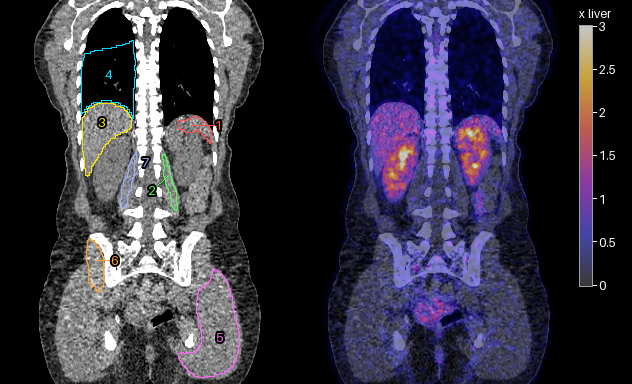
PET/CT with FDG, coronal slice; CT on the left, PET fused with CT on the right.
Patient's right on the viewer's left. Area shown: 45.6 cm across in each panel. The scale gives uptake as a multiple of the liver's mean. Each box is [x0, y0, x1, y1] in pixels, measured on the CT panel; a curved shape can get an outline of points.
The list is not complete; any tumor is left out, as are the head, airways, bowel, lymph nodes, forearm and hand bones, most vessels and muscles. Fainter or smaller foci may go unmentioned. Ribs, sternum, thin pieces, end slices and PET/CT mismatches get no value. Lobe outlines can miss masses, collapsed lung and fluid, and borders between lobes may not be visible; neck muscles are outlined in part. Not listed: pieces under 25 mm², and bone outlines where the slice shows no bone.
The plane lies in the back part of the trunk.
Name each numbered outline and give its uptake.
1: spleen, mean uptake 1.1 times the liver's
2: left psoas, mean uptake 0.3 times the liver's
3: liver, here 1.0 times the whole liver's mean
4: right lower lobe, mean uptake 0.3 times the liver's
5: left gluteus maximus, mean uptake 0.2 times the liver's
6: right gluteus medius, mean uptake 0.2 times the liver's
7: right psoas, mean uptake 0.2 times the liver's
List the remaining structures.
Left kidney: [168, 128, 202, 185]; mean uptake 1.6 times the liver's
Right kidney: [92, 138, 129, 201]; mean uptake 1.7 times the liver's
Left lower lobe: [159, 29, 213, 127]; mean uptake 0.3 times the liver's
Left upper lobe: [162, 7, 208, 44]; mean uptake 0.3 times the liver's
Right upper lobe: [84, 9, 133, 52]; mean uptake 0.3 times the liver's
Left deep back muscles: [149, 0, 164, 12]
Right deep back muscles: [126, 0, 143, 12]; mean uptake 0.3 times the liver's
Right gluteus maximus: [57, 265, 111, 379]; mean uptake 0.2 times the liver's
Left gluteus medius: [192, 239, 212, 277]; mean uptake 0.2 times the liver's
Left ilium: [175, 232, 202, 285]; mean uptake 0.4 times the liver's
Left ischium: [186, 334, 192, 346]
Right ilium: outline 93,233 102,233 110,243 111,253 115,262 114,267 119,280 116,285 107,286 104,252 98,243 90,238; mean uptake 0.5 times the liver's
Right ischium: [105, 331, 115, 349]
Sacrum: [114, 240, 177, 280]; mean uptake 0.5 times the liver's
Left scapula: outline 226,0 230,0 228,9 223,16 224,33 230,38 228,46 225,46 223,42 223,23 217,13 214,12 221,12 225,6 and [195, 0, 202, 6]
Right scapula: outline 70,0 73,0 73,5 76,7 84,7 85,6 86,6 87,5 87,4 89,4 89,5 86,6 85,7 85,8 82,9 81,10 81,11 78,13 78,14 74,19 74,20 72,23 72,42 70,45 70,47 69,48 69,49 66,49 66,48 65,47 65,41 68,40 69,39 69,38 71,36 71,25 72,24 74,19 76,17 76,10 74,8 73,8 73,7 72,6 71,6 70,5 70,4 69,3 69,1
Vertebrae (parts of 15 levels): [159, 1, 164, 8] and [140, 7, 152, 15] and [132, 15, 143, 25] and [149, 15, 159, 24] and [137, 25, 141, 34] and [151, 25, 155, 34] and [151, 41, 155, 53] and [139, 43, 142, 53] and [139, 56, 155, 68] and [137, 70, 156, 81] and [137, 84, 145, 94] and [149, 84, 155, 94] and [137, 97, 144, 109] and [150, 97, 156, 109] and [150, 111, 158, 125] and [137, 113, 145, 127] and [151, 128, 161, 141] and [135, 129, 145, 144] and [154, 145, 160, 162] and [137, 147, 144, 162] and [139, 166, 142, 175] and [154, 166, 159, 176] and [135, 188, 141, 195] and [156, 188, 161, 195] and [123, 205, 141, 217] and [154, 207, 171, 217] and [128, 223, 141, 238] and [153, 223, 165, 239]; mean uptake 0.5 times the liver's
Right ribs: outline 114,1 119,1 121,5 112,6 111,8 105,9 104,11 96,15 94,18 92,18 100,9 102,9 107,4 113,3 and [124, 15, 130, 20] and [132, 26, 136, 33] and [82, 28, 87, 39] and [135, 40, 138, 47] and [80, 44, 84, 52] and [136, 53, 138, 59] and [76, 62, 81, 71] and [76, 76, 79, 87] and [76, 92, 80, 103] and [135, 94, 136, 99] and [76, 110, 79, 122] and [78, 130, 80, 144] and [80, 158, 82, 169]
Left ribs: outline 173,0 178,0 182,3 187,4 188,6 192,7 197,12 197,14 192,9 186,8 185,6 165,5 168,1 and [161, 15, 166, 18] and [201, 21, 208, 31] and [157, 26, 161, 31] and [207, 38, 213, 47] and [155, 38, 158, 46] and [156, 51, 158, 61] and [213, 57, 216, 65] and [156, 66, 158, 71] and [214, 75, 217, 84] and [156, 79, 158, 87] and [214, 91, 217, 100] and [158, 95, 160, 100] and [213, 107, 216, 118] and [159, 113, 162, 118] and [213, 126, 216, 140] and [213, 151, 216, 163]
Increased uptake in or close to the left kidney lies at [170, 128, 192, 140], [177, 163, 189, 173] and [192, 151, 196, 157]; highest among them: peak over 3 x liver, where the scale ends. Increased uptake in or close to the right kidney lies at [99, 169, 106, 178], [101, 157, 104, 159] and [107, 145, 123, 169]; brightest of these: peak over 3 x liver, where the scale ends.